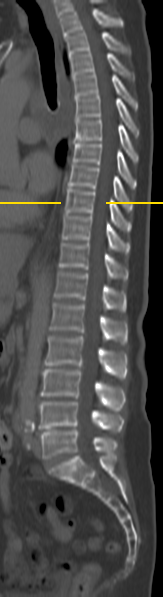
The yellow line on this side view shows where the following axial slice lies.
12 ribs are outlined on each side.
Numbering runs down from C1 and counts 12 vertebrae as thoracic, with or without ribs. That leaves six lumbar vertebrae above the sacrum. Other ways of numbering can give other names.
The line runs through the body of T10.
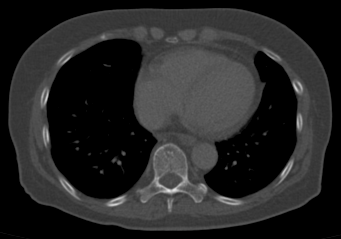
Transverse CT slice, bone window.
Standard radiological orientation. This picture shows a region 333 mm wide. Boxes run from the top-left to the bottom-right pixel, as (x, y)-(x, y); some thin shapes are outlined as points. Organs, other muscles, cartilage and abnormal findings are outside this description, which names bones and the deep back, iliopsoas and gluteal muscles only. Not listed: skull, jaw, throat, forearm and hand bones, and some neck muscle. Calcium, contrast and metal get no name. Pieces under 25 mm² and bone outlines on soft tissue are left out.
Part of T9 at (168, 197)-(173, 210). T10 vertebra: (140, 143)-(202, 202). The left 6th rib is at (265, 49)-(280, 61). The left 7th rib is at (292, 80)-(302, 95). Left 8th rib: (297, 114)-(302, 131). The left 9th rib is at (275, 160)-(291, 185). Left 10th rib: (214, 196)-(242, 204) and (198, 184)-(206, 193). Right 6th rib at (57, 51)-(71, 65). Right 7th rib: (41, 88)-(48, 108). The right 8th rib is at (43, 126)-(48, 147). The right 9th rib is at (60, 179)-(80, 199). Right 10th rib: (106, 196)-(127, 205). Sternum at (164, 36)-(176, 42). Left deep back muscles: (174, 197)-(222, 216). The right deep back muscles are at (121, 197)-(165, 216).